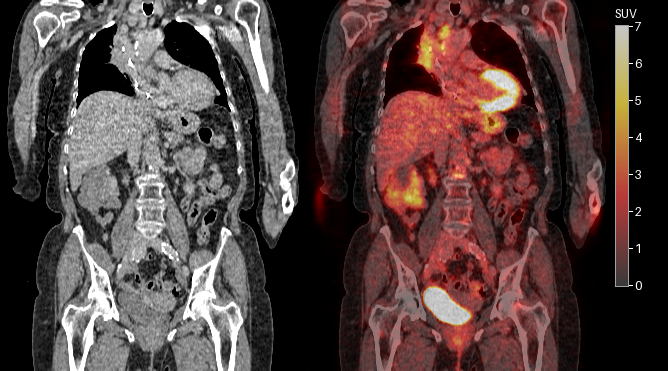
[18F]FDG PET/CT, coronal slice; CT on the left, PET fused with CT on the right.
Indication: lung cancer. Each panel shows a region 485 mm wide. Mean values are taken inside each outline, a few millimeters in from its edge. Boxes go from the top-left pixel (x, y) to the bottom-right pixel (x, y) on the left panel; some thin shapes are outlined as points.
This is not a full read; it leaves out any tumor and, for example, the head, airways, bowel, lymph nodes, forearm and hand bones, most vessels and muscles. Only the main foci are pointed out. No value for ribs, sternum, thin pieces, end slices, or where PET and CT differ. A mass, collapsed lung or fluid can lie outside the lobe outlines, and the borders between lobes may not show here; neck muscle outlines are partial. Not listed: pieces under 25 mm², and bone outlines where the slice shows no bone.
The plane lies in the middle of the trunk.
| Structure | Location | Uptake |
|---|---|---|
| urinary bladder | outline (121, 292) (134, 294) (140, 304) (147, 304) (147, 309) (153, 309) (161, 315) (162, 313) (162, 321) (161, 318) (151, 318) (145, 306) (141, 310) (137, 310) (134, 306) (124, 306) (119, 303) (118, 298) | peak above SUV 7, the top of the scale |
| left kidney | (185, 185) to (192, 190) | - |
| right kidney | (110, 178) to (116, 188) | - |
| liver | (69, 92) to (178, 190) | SUVmean 2.3 |
| right lower lobe | outline (80, 77) (92, 77) (97, 81) (106, 82) (118, 90) (132, 90) (132, 95) (126, 95) (111, 89) (100, 89) (84, 96) (77, 104) | SUVmean 0.3 |
| right middle lobe | (79, 66) to (131, 89) | SUVmean 0.6 |
| left upper lobe | outline (171, 22) (178, 22) (179, 24) (184, 22) (207, 41) (217, 62) (217, 70) (225, 92) (226, 106) (228, 108) (216, 102) (215, 99) (220, 96) (220, 92) (210, 76) (198, 68) (180, 63) (166, 50) (164, 30) | SUVmean 0.6 |
| right upper lobe | (79, 26) to (116, 72) | SUVmean 0.4 |
| pancreas | (164, 131) to (183, 147) | SUVmean 2.1 |
| stomach | (168, 112) to (200, 134) | SUVmean 3.6; within 1 cm of its outline or inside it: peak above SUV 7, the top of the scale |
| left thyroid lobe | (154, 0) to (161, 14) | - |
| right thyroid lobe | (129, 0) to (140, 12) | SUVmean 1.1 |
| myocardium | outline (183, 67) (198, 69) (212, 82) (214, 96) (205, 108) (187, 110) (168, 102) (168, 94) (170, 94) (180, 103) (197, 105) (204, 100) (208, 93) (205, 82) (193, 72) (173, 76) (178, 69) | SUVmean 5.9 |
| right atrium | (135, 79) to (165, 104) | SUVmean 2.4 |
| left ventricle | (166, 73) to (207, 104) | SUVmean 4.9 |
| aorta | (136, 32) to (161, 61) and (144, 142) to (162, 170) and (142, 66) to (164, 83) | SUVmean 1.9 |
| left iliac artery | (161, 242) to (178, 259) | SUVmean 2.0 |
| right iliac artery | (134, 249) to (143, 258) and (117, 262) to (121, 271) | - |
| left iliac vein | (142, 236) to (161, 250) and (179, 264) to (187, 282) | SUVmean 1.8 |
| right iliac vein | outline (134, 232) (139, 232) (142, 238) (141, 243) (131, 251) (122, 276) (117, 278) (116, 274) (124, 263) (124, 253) | SUVmean 1.9 |
| inferior vena cava | (127, 137) to (140, 168) and (138, 99) to (151, 111) | SUVmean 1.6 |
| portal and splenic vein | (165, 141) to (168, 147) | - |
| pulmonary artery | (154, 51) to (170, 66) | SUVmean 2.0 |
| left gluteus medius | (224, 238) to (245, 297) | SUVmean 1.0 |
| right gluteus medius | (57, 234) to (79, 308) | SUVmean 0.8 |
| left gluteus minimus | (213, 266) to (226, 299) | SUVmean 0.8 |
| right gluteus minimus | outline (82, 257) (87, 262) (90, 282) (84, 297) (81, 297) (75, 303) (71, 303) (71, 300) (77, 295) (83, 280) | SUVmean 0.8 |
| left iliopsoas | outline (168, 195) (183, 219) (188, 254) (191, 255) (199, 249) (214, 251) (212, 259) (195, 271) (192, 271) (187, 262) (180, 256) (169, 237) (171, 221) (168, 216) | SUVmean 0.9 |
| right iliopsoas | outline (127, 200) (131, 200) (134, 210) (130, 237) (125, 252) (114, 262) (111, 271) (105, 273) (103, 268) (94, 261) (86, 244) (100, 245) (109, 255) (112, 254) (112, 229) | SUVmean 0.8 |
| left ilium and acetabulum | outline (223, 227) (228, 229) (231, 235) (226, 238) (226, 243) (212, 274) (214, 297) (196, 301) (191, 307) (194, 318) (188, 316) (184, 319) (183, 315) (191, 291) (194, 272) (214, 259) (218, 254) | SUVmean 1.1 |
| left inferior pubic (ischiopubic) ramus and ischium | (166, 330) to (175, 340) | - |
| right ilium and acetabulum | outline (77, 225) (81, 229) (82, 241) (86, 250) (108, 277) (109, 289) (111, 290) (118, 319) (105, 318) (109, 310) (107, 304) (98, 297) (91, 299) (88, 295) (91, 286) (91, 272) (88, 260) (77, 239) (77, 234) (72, 231) | SUVmean 0.7 |
| right inferior pubic (ischiopubic) ramus | (126, 330) to (133, 342) | - |
| left clavicle | (198, 0) to (207, 3) | - |
| right clavicle | (56, 0) to (82, 6) | SUVmean 1.2 |
| left femur | (191, 298) to (242, 370) | SUVmean 0.9 |
| right femur | (62, 296) to (109, 370) | SUVmean 0.7 |
| left humerus | outline (239, 0) (253, 0) (259, 7) (256, 31) (267, 79) (267, 93) (265, 93) (258, 76) (247, 30) (235, 18) (235, 7) and (280, 159) to (293, 183) | SUVmean 1.1 |
| right humerus | (34, 9) to (59, 48) | SUVmean 0.8 |
| left scapula | (215, 6) to (220, 14) | - |
| right scapula | (59, 7) to (78, 27) and (41, 0) to (56, 8) | SUVmean 1.0 |
| vertebrae (parts of four levels) | (144, 176) to (153, 179) and (138, 184) to (163, 201) and (137, 206) to (164, 224) and (140, 229) to (158, 237) | SUVmean 1.4 |
| right ribs | (102, 22) to (113, 27) and (89, 34) to (94, 38) and (79, 49) to (83, 55) and (76, 64) to (78, 70) and (74, 81) to (76, 87) and (73, 92) to (76, 100) and (71, 109) to (75, 117) and (68, 127) to (72, 134) and (65, 144) to (67, 153) and (63, 169) to (65, 173) | - |
| left ribs | (176, 17) to (186, 21) and (195, 26) to (200, 33) and (209, 41) to (212, 48) and (215, 56) to (219, 63) and (220, 73) to (224, 80) and (226, 88) to (229, 95) and (229, 103) to (233, 111) and (233, 122) to (237, 130) and (237, 141) to (239, 149) and (238, 165) to (241, 171) | - |
On PET there is increased uptake at (105, 178) to (110, 186), in or next to the right kidney (peak SUV 4.6 in this picture).
An area of increased uptake lies in the chest, right of the midline, next to the right upper lobe, covering (111, 32) to (125, 68); peak SUV 5.7 in this picture. Focal uptake in the chest, near the midline, next to the aorta, at (132, 24) to (142, 38): peak SUV 5.5 in this picture. Focal uptake in the chest, right of the midline, next to the aorta, at (130, 41) to (136, 50): peak SUV 4.6 in this picture.
There is also increased uptake at (85, 193) to (89, 196) (peak SUV 4.4 in this picture), outside the named organs. Uptake is also increased at (96, 189) to (114, 203) (peak SUV 5.7 in this picture).